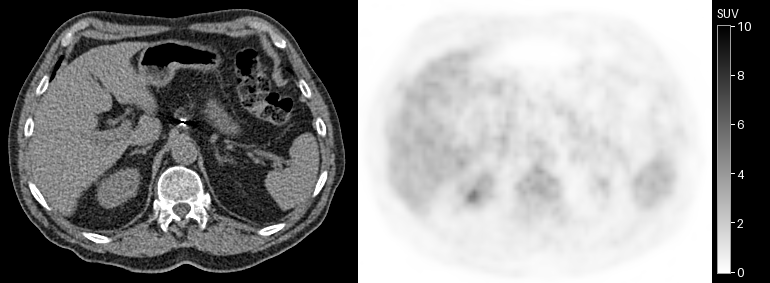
18F-FDG PET/CT, transverse slice; left: CT; right: PET, darker meaning more uptake.
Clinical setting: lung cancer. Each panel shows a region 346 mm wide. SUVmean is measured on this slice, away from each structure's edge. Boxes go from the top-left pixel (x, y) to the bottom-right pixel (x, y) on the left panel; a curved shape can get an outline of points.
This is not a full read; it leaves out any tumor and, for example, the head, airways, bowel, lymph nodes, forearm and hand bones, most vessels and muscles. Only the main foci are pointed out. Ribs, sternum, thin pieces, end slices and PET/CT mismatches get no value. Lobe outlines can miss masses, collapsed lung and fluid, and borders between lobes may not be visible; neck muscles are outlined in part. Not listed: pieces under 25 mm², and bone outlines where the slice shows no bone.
Abdomen.
The left adrenal is at (215, 147) to (232, 163). Right adrenal at (130, 145) to (150, 155). The right kidney is at (96, 167) to (140, 207), mean SUV 2.9, above the liver. The liver is at (30, 42) to (160, 215), mean SUV 2.2. The spleen is at (265, 133) to (318, 209), mean SUV 2.0, similar to the liver. Stomach with its contents (138, 39) to (220, 87) and (207, 99) to (238, 132): mean SUV 0.2, well below the liver. Aorta, (171, 138) to (197, 164), mean SUV 1.7, below the liver. The IVC is at (131, 131) to (158, 144). Portal or splenic vein at (98, 121) to (130, 141) and (268, 155) to (284, 164). Left paraspinal muscles, (190, 224) to (257, 252), mean SUV 0.6. Right paraspinal muscles (115, 228) to (178, 254): mean SUV 0.6. Vertebra (158, 167) to (207, 231): mean SUV 2.5. Right ribs: (38, 76) to (49, 92) and (25, 118) to (32, 135) and (30, 182) to (47, 207) and (155, 202) to (159, 212) and (82, 233) to (107, 241). Left ribs: (299, 81) to (309, 97) and (316, 118) to (324, 134) and (315, 171) to (326, 194) and (204, 195) to (208, 206) and (259, 224) to (284, 234).
On PET there is increased uptake at (110, 190) to (119, 201), in or next to the right kidney (SUV up to 5.2 here).